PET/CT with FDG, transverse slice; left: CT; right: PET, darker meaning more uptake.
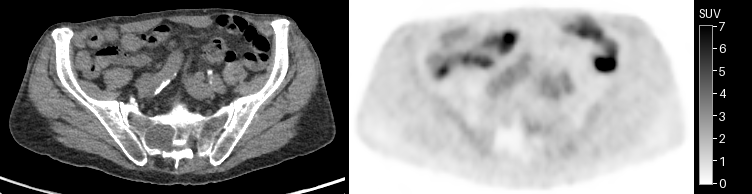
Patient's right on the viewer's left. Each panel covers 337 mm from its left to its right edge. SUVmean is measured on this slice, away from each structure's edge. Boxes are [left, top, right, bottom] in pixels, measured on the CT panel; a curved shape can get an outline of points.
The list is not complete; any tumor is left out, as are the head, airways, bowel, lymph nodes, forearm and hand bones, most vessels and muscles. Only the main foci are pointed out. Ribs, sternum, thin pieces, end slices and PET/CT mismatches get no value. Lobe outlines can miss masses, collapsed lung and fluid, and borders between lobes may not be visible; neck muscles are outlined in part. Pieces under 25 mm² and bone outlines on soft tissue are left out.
The slice passes through the pelvis.
The left iliac artery is at [208, 71, 225, 91]. The right iliac artery is at [158, 53, 179, 79]. Left iliac vein, [185, 76, 218, 98], SUVmean about 3.0. Right iliac vein: [136, 74, 157, 89]. Left deep back muscles, [182, 159, 204, 172], SUVmean about 1.2. Right deep back muscles at [151, 158, 170, 171]. The left gluteus maximus is at outline 289,119 296,121 295,131 284,143 225,167 241,147, SUVmean about 1.3. The right gluteus maximus is at outline 54,123 69,126 106,144 121,155 126,165 65,144 51,132 50,125, SUVmean about 1.3. Left gluteus medius, outline 300,48 308,52 315,64 314,83 308,96 299,106 244,139 254,119 295,79, SUVmean about 1.2. Right gluteus medius outline 37,70 42,71 64,98 96,120 108,136 102,138 41,112 29,91 31,76: SUVmean about 1.2. Left gluteus minimus at outline 293,52 296,55 297,62 291,79 271,101 266,103 285,77. Right gluteus minimus at outline 49,47 53,51 56,74 74,100 62,93 51,79 47,62. Left iliopsoas, outline 274,46 272,73 259,91 244,95 224,80 223,69 234,62 244,68 246,81 264,72 271,62, SUVmean about 1.0. The right iliopsoas is at [76, 68, 130, 100], SUVmean about 1.1. Left ilium, outline 281,19 289,22 286,72 256,109 229,154 214,165 209,155 231,122 234,103 257,93 273,72 277,39 271,23, SUVmean about 1.6. Right ilium outline 60,28 71,32 67,54 74,80 91,98 118,104 122,122 144,154 142,165 125,154 96,115 61,82 52,37 53,31: SUVmean about 1.8. Sacrum [120, 105, 232, 166]: SUVmean about 1.5.
Further areas of uptake in the abdomen or pelvis: [246, 52, 266, 71], [151, 33, 165, 49] and [230, 28, 242, 34]; highest among them: peak over SUV 7, where the scale ends.